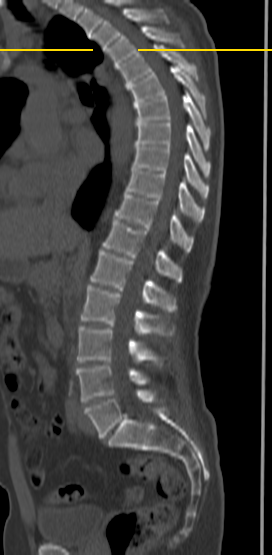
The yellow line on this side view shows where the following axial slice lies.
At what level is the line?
The line runs through the body of T4.
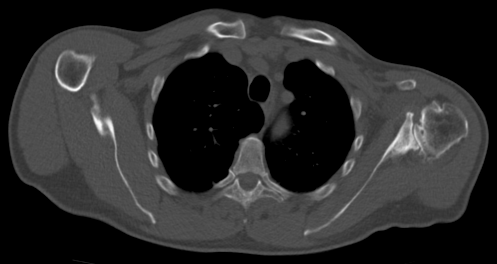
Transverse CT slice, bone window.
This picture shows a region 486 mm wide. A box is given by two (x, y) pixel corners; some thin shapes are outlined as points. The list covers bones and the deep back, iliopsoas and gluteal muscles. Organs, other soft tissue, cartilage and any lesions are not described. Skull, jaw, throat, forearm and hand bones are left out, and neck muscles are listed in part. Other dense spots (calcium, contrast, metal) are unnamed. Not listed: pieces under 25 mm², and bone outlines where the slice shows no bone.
| Structure | Location |
|---|---|
| part of T3 | (247, 136)-(259, 141) |
| T4 vertebra | (234, 141)-(264, 174) |
| part of T5 | outline (236, 179) (247, 192) (259, 181) (263, 187) (278, 193) (282, 201) (263, 195) (245, 208) (238, 200) (226, 195) (213, 198) |
| left 1st rib | (316, 61)-(333, 75) |
| left 2nd rib | (351, 98)-(359, 120) |
| left 3rd rib | (354, 136)-(363, 151) |
| left 4th rib | (342, 159)-(353, 175) |
| left 5th rib | (307, 184)-(335, 200) and (262, 172)-(289, 195) |
| right 1st rib | (183, 45)-(209, 60) |
| right 2nd rib | (151, 76)-(162, 101) |
| right 3rd rib | (146, 124)-(153, 140) |
| right 4th rib | (148, 150)-(158, 167) |
| right 5th rib | (156, 176)-(176, 194) and (215, 169)-(233, 186) |
| left clavicle | (284, 27)-(337, 46) |
| right clavicle | (204, 20)-(245, 38) |
| left humerus | (413, 102)-(467, 160) |
| right humerus | (55, 49)-(94, 92) |
| left scapula | outline (408, 111) (415, 116) (412, 131) (419, 153) (411, 149) (384, 162) (334, 220) (305, 234) (307, 229) (327, 222) (361, 188) (395, 138) and (397, 79)-(415, 89) |
| right scapula | outline (91, 93) (96, 95) (112, 122) (117, 156) (124, 175) (138, 202) (153, 215) (153, 222) (138, 207) (125, 184) (111, 142) (98, 132) (92, 115) |
| left deep back muscles | (251, 199)-(282, 223) |
| right deep back muscles | (207, 199)-(241, 226) |